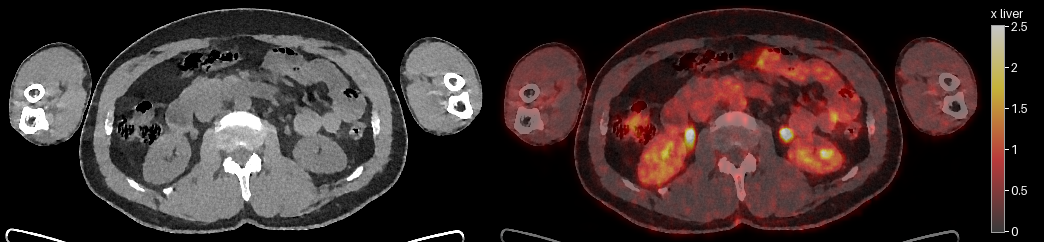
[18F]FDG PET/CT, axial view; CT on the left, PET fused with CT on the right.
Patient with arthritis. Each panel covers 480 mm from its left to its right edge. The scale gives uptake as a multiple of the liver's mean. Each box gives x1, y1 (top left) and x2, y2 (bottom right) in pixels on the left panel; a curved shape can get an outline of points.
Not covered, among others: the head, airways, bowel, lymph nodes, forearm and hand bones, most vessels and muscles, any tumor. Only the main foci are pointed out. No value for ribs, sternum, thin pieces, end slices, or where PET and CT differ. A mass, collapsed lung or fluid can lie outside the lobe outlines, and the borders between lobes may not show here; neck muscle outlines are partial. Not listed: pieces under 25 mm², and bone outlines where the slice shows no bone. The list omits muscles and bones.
Abdomen.
Left kidney x1=293 y1=135 x2=346 y2=171: about 1.2 x liver. Right kidney x1=144 y1=134 x2=189 y2=182: about 1.1 x liver. Pancreas at x1=190 y1=80 x2=217 y2=90. Aorta: x1=233 y1=97 x2=251 y2=110. IVC, x1=196 y1=97 x2=221 y2=121, about 0.7 x liver.
On PET there is increased uptake at x1=286 y1=128 x2=296 y2=140 and x1=326 y1=151 x2=332 y2=156, in or next to the left kidney (brightest of these: peak above the display maximum of 2.5 x liver). Increased uptake in or close to the right kidney lies at x1=191 y1=129 x2=199 y2=143; peak above the display maximum of 2.5 x liver.